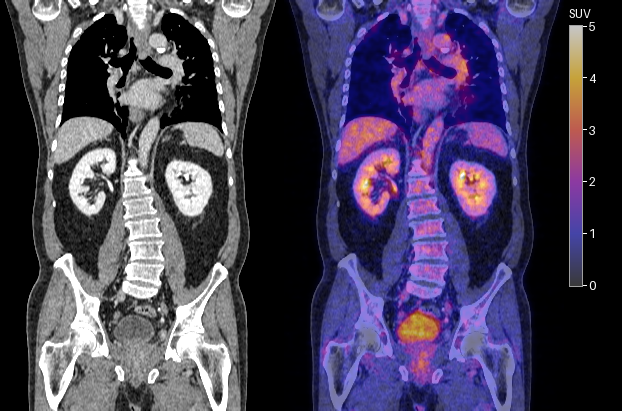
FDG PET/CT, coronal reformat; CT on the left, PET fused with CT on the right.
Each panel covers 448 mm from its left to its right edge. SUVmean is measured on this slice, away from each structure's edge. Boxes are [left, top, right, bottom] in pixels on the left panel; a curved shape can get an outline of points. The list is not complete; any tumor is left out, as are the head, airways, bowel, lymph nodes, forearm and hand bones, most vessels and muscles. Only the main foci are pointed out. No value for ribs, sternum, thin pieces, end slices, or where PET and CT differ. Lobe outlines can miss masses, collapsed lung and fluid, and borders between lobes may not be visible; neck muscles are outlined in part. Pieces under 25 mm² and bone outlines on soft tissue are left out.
The plane lies in the middle of the trunk.
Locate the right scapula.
At [68, 0, 78, 7].
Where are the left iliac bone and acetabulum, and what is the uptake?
Outline 215,263 223,266 226,273 224,279 212,289 203,306 200,315 200,324 203,331 200,335 187,335 177,343 177,352 181,357 179,359 172,359 171,357 166,359 164,355 166,354 171,330 176,322 177,308 188,304 205,290 212,277; mean SUV 1.2.
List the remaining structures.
Lower lobe of the left lung: [161, 98, 221, 130]; mean SUV 0.9
Middle lobe of the right lung: [65, 79, 106, 98]; mean SUV 0.7
Stomach with its contents: [163, 137, 167, 140]
Right femur: [39, 328, 95, 410]; mean SUV 0.7
Left femur: [176, 332, 229, 410]; mean SUV 0.6
Left iliopsoas muscle: outline 156,195 163,206 163,211 171,221 182,251 182,260 184,261 182,286 185,289 195,287 210,272 209,282 204,290 184,305 177,303 171,283 166,277 166,255 163,249 166,236 160,226 161,212 154,205 154,197; mean SUV 0.8
Right gluteus medius: [37, 270, 65, 342]; mean SUV 0.8
Pulmonary artery: [159, 54, 177, 67] and [109, 75, 119, 83]; mean SUV 2.4
Right iliac bone and acetabulum: outline 65,253 71,255 72,271 83,290 90,297 95,297 98,300 97,318 104,334 107,349 106,356 94,356 92,353 97,346 97,342 86,331 73,329 72,327 72,321 75,320 76,314 75,293 62,268 54,265 54,261; mean SUV 1.1
Upper lobe of the left lung: [162, 13, 217, 108]; mean SUV 0.9
Right humerus: [32, 0, 60, 20]; mean SUV 0.4
Vertebrae (parts of 9 levels): [128, 0, 146, 5] and [130, 6, 145, 16] and [134, 17, 143, 25] and [124, 160, 140, 174] and [123, 178, 149, 196] and [123, 197, 155, 217] and [125, 218, 161, 239] and [129, 240, 163, 260] and [125, 263, 162, 284]; mean SUV 1.9
Right clavicle: [89, 0, 97, 3]
Right gluteus minimus: outline 66,283 74,293 74,316 65,331 50,341 61,320 65,305 64,287; mean SUV 0.9
Left humerus: [222, 0, 250, 16]; mean SUV 0.4
Right ischiopubic ramus: [115, 366, 123, 380]
Left clavicle: [183, 0, 190, 3]
Lower lobe of the right lung: [60, 92, 127, 136]; mean SUV 0.9
Upper lobe of the right lung: [67, 15, 126, 80]; mean SUV 0.8
Aorta: [138, 118, 159, 166] and [149, 34, 165, 50]; mean SUV 2.2
Spleen: [173, 122, 223, 155]; mean SUV 1.9
Right iliopsoas muscle: outline 117,203 121,206 121,224 124,229 124,249 121,262 112,277 104,283 99,294 93,296 84,290 80,284 77,270 81,270 95,280 100,277 98,257 109,232; mean SUV 0.8
Sacrum: [122, 282, 156, 297]; mean SUV 1.5
Liver: [54, 118, 112, 162]; mean SUV 2.6
Bladder: [114, 323, 151, 339]; SUV up to 4.4 here
Left atrium: [126, 81, 158, 106]; mean SUV 1.9
Left gluteus minimus: [202, 295, 218, 341]; mean SUV 0.8
Left ischiopubic ramus: [148, 368, 157, 382]; mean SUV 1.4
Right adrenal: [105, 137, 110, 140]
Left kidney: [164, 160, 212, 215]; mean SUV 2.6
Left ribs: [171, 9, 182, 14] and [195, 23, 204, 31] and [208, 39, 212, 46] and [213, 53, 217, 61] and [215, 68, 219, 76] and [216, 84, 221, 93] and [218, 101, 223, 112] and [222, 122, 226, 134] and [227, 148, 231, 157] and [230, 176, 231, 185]
Left scapula: [206, 0, 212, 3]
Left gluteus medius: [215, 280, 233, 337]; mean SUV 0.8
Right ribs: [93, 13, 102, 20] and [73, 28, 81, 37] and [65, 45, 71, 53] and [61, 58, 66, 67] and [60, 71, 65, 78] and [58, 84, 64, 91] and [57, 96, 62, 106] and [56, 116, 59, 127] and [52, 139, 55, 149] and [48, 171, 51, 177]
Right kidney: [68, 148, 115, 215]; mean SUV 2.6
On PET there is increased uptake at [118, 328, 139, 335], [128, 315, 139, 324] and [143, 332, 144, 335], in or next to the bladder (brightest of these: SUV up to 4.4 here). On PET there is increased uptake at [175, 171, 180, 181] and [191, 195, 193, 198], in or next to the left kidney (brightest of these: peak above the display maximum of SUV 5). On PET there is increased uptake at [77, 180, 84, 189], in or next to the right kidney (SUV up to 4.9 here).